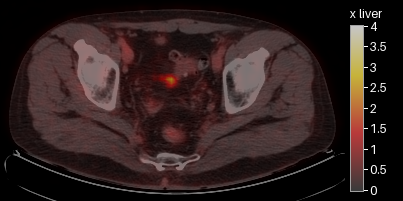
18F-FDG PET/CT, transverse slice; fused image.
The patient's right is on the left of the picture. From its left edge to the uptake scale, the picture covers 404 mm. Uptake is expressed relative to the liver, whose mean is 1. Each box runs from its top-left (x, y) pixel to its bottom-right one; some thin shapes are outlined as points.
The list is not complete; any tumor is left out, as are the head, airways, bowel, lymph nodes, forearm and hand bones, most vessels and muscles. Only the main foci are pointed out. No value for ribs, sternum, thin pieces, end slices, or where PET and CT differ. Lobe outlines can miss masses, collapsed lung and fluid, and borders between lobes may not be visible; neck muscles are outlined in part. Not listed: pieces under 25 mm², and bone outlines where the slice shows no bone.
The slice passes through the pelvis.
Outlined structures:
Left external iliac or femoral artery: (217, 47) to (224, 55)
Right external iliac or femoral artery: (117, 39) to (125, 47)
Left external iliac vein: (212, 53) to (221, 71)
Right external iliac vein: (122, 46) to (132, 63)
Left gluteus maximus: (199, 113) to (309, 169); mean uptake 0.2 times the liver's
Right gluteus maximus: outline (33, 102) (51, 114) (91, 124) (116, 136) (132, 152) (138, 165) (129, 167) (108, 156) (68, 149) (48, 141) (34, 125) (31, 115); mean uptake 0.3 times the liver's
Left gluteus medius: (260, 58) to (310, 119); mean uptake 0.2 times the liver's
Right gluteus medius: (29, 52) to (66, 111); mean uptake 0.3 times the liver's
Left gluteus minimus: outline (281, 53) (286, 54) (288, 60) (278, 84) (266, 102) (252, 110) (273, 62); mean uptake 0.2 times the liver's
Right gluteus minimus: (55, 47) to (87, 101); mean uptake 0.3 times the liver's
Left iliopsoas: (226, 31) to (280, 59); mean uptake 0.2 times the liver's
Right iliopsoas: (66, 26) to (119, 60); mean uptake 0.3 times the liver's
Left ilium and acetabulum: (223, 48) to (268, 113); mean uptake 0.2 times the liver's
Right ilium and acetabulum: (74, 40) to (118, 109); mean uptake 0.3 times the liver's
Sacrum: (140, 153) to (199, 170); mean uptake 0.1 times the liver's
Further areas of uptake in the abdomen or pelvis: (167, 78) to (173, 82); peak uptake 2.6 times the liver's mean.